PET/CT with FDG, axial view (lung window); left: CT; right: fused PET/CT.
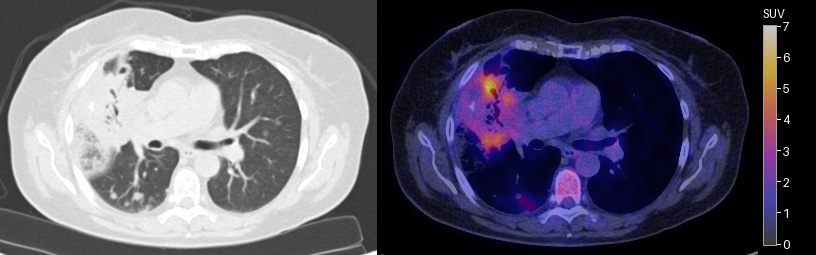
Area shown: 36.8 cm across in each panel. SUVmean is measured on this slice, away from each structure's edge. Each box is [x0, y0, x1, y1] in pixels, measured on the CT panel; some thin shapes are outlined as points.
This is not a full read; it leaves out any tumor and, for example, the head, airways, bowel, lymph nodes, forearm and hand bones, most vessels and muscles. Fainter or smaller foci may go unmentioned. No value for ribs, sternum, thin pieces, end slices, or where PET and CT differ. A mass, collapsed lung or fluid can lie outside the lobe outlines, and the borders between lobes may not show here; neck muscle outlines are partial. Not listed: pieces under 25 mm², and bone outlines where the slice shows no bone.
The slice passes through the chest.
Left lower lobe, [207, 150, 297, 212], SUVmean about 0.5. The right lower lobe is at [87, 147, 179, 212], SUVmean about 0.6. Left upper lobe [190, 51, 300, 152]: SUVmean about 0.4. Right upper lobe [105, 50, 172, 90]: SUVmean about 0.7. The aorta is at [160, 81, 188, 109] and [193, 153, 219, 176], SUVmean about 1.6. The pulmonary artery is at [135, 84, 217, 141] and [229, 147, 242, 160], SUVmean about 1.5. The left deep back muscles are at [192, 216, 225, 232], SUVmean about 0.9. Right deep back muscles, [147, 216, 183, 233], SUVmean about 1.0. Left scapula at [300, 135, 335, 187]. Right scapula at [37, 132, 74, 192]. Sternum: [174, 44, 205, 57]. The vertebra is at [175, 170, 199, 204] and [158, 205, 216, 223], SUVmean about 2.8. Right ribs: [135, 41, 142, 47] and [78, 64, 95, 87] and [66, 117, 71, 143] and [75, 168, 97, 206] and [169, 195, 173, 203]. Left ribs: [234, 45, 251, 50] and [277, 64, 293, 80] and [300, 101, 306, 118] and [297, 139, 306, 169].
Focal uptake in the chest, right of the midline, next to the right upper lobe, at [97, 73, 119, 100]: peak SUV 6.2 in this picture. A focus of increased uptake lies in the chest, right of the midline, at [100, 133, 123, 147]; peak SUV 4.5 in this picture. Focal uptake in the chest, right of the midline, at [120, 93, 133, 105]: peak SUV 4.3 in this picture.